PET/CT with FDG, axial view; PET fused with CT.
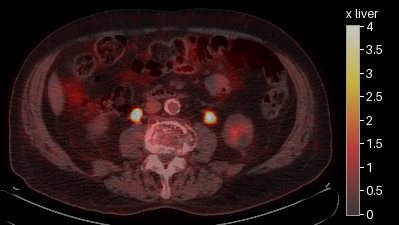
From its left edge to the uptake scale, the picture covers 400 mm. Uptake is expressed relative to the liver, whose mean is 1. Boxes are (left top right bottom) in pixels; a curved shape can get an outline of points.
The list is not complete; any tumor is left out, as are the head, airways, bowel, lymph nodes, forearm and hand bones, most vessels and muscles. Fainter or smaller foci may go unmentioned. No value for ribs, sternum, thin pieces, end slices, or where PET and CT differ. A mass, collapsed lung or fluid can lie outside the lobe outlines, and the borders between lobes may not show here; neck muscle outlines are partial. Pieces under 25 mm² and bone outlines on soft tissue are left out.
The slice passes through the abdomen.
Left kidney: (223 113 253 147). The right kidney is at (88 119 107 134). The liver is at (47 74 63 114). Aorta at (164 99 180 114). IVC at (145 101 160 112). Left paraspinal muscles (172 170 218 199): about 0.4 x liver. Right paraspinal muscles, (107 170 158 199), about 0.5 x liver. The left psoas muscle is at (196 125 214 160), about 0.4 x liver. Right psoas muscle, (120 123 143 157), about 0.5 x liver. Vertebrae (parts of two levels): (145 122 185 152) and (141 155 156 170) and (174 157 185 168) and outline 156,160 164,170 173,161 179,165 178,170 167,177 169,188 167,198 161,195 163,188 161,175 149,168.
Further areas of uptake in the abdomen or pelvis: (130 108 142 121) and (204 111 215 123); highest among them: peak above the display maximum of 4 x liver.